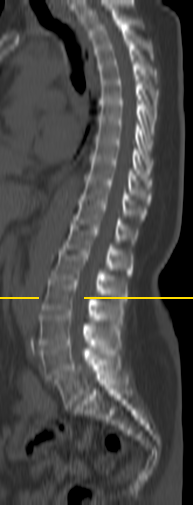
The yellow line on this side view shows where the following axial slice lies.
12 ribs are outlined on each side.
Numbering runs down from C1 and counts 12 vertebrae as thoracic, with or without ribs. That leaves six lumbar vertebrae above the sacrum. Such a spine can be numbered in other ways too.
The line runs through the body of L3.
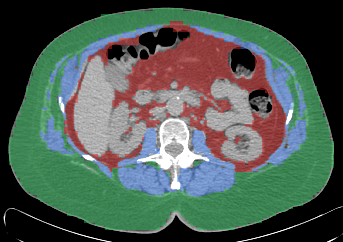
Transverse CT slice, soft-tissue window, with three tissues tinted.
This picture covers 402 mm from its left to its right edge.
Body composition at L3:
Red: visceral fat, 136 cm²
Green: subcutaneous fat, 346 cm²
Blue: skeletal muscle, 111 cm²